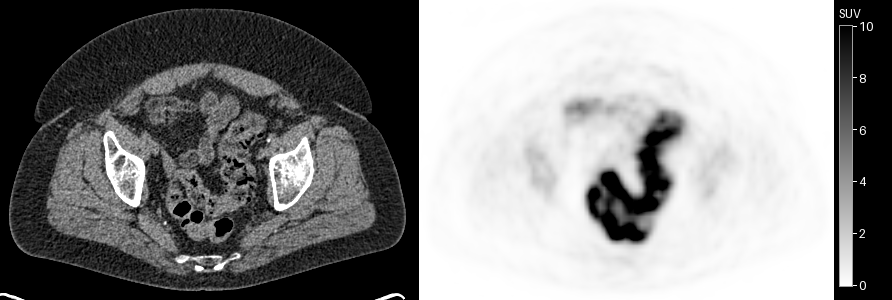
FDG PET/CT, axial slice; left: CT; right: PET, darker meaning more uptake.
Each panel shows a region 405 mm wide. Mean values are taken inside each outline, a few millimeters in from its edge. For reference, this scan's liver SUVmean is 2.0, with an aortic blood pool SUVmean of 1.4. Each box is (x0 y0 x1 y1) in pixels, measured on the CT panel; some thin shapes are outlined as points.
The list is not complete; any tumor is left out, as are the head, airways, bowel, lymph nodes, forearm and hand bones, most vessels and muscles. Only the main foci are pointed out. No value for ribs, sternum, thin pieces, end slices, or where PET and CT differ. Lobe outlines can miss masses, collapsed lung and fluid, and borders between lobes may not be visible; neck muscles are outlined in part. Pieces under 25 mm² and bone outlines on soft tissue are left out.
The slice passes through the pelvis.
On this slice:
- Left external iliac or femoral artery: (267 133 276 141)
- Right external iliac artery: (141 131 149 140)
- Left external iliac or femoral vein: (258 145 268 158)
- Right external iliac vein: (147 139 159 154)
- Left gluteus maximus: outline 363,202 370,207 371,220 360,229 306,244 262,266 241,266 241,259 247,253 294,225 351,210; SUVmean about 0.3
- Right gluteus maximus: outline 52,199 88,211 98,218 129,225 162,248 176,267 164,269 119,247 63,231 50,218; SUVmean about 0.4
- Left gluteus medius: (297 141 363 217); SUVmean about 0.6
- Right gluteus medius: (52 139 96 207); SUVmean about 0.7
- Left gluteus minimus: outline 318,139 326,142 331,177 316,200 298,207 317,172; SUVmean about 0.5
- Right gluteus minimus: (84 133 116 198); SUVmean about 0.7
- Left iliopsoas: (269 121 316 152); SUVmean about 0.7
- Right iliopsoas: (104 118 148 158); SUVmean about 0.8
- Left ilium and acetabulum: (269 138 313 209); SUVmean about 1.4
- Right ilium: (104 131 145 206); SUVmean about 1.8
- Sacrum: (175 253 239 271)
There is increased uptake outside the named organs at (149 102 170 113) (peak SUV 5.3 in this picture). Uptake is also increased at (166 111 264 243) (peak over SUV 10, where the scale ends).